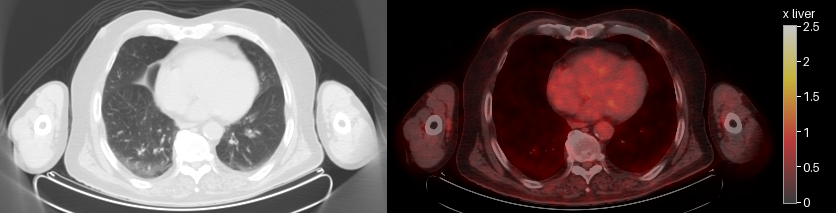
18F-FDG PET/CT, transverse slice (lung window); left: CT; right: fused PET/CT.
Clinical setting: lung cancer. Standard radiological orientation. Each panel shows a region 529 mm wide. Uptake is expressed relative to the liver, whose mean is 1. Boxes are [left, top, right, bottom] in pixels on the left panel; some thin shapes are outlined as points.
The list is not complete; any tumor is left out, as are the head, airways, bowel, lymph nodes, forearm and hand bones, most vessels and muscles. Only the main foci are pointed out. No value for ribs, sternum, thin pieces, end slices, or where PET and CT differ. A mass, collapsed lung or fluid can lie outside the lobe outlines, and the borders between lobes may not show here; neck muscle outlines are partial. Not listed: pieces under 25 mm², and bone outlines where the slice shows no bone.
Thoracic level.
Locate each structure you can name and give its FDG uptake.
Structures:
Lower lobe of the left lung: [216, 85, 284, 171]; about 0.3 x liver
Lower lobe of the right lung: [101, 83, 179, 179]; about 0.3 x liver
Middle lobe of the right lung: [103, 36, 177, 93]; about 0.2 x liver
Upper lobe of the left lung: outline 227,35 246,38 265,51 277,70 282,90 279,85 273,84 258,93 259,80 255,67 238,45 227,38; about 0.2 x liver
Heart muscle: outline 229,59 241,59 248,62 256,78 256,88 251,103 242,114 234,118 224,118 219,113 236,109 247,94 249,77 241,65 230,65 211,83 196,87 215,67; about 0.7 x liver
Left atrium: [185, 98, 218, 119]; about 0.8 x liver
Right atrium: [154, 65, 190, 111]; about 0.8 x liver
Left ventricle: [196, 65, 248, 112]; about 0.8 x liver
Right ventricle: [177, 50, 229, 86]; about 0.7 x liver
Aorta: [202, 122, 222, 139]; about 0.8 x liver
Left paraspinal muscles: [201, 174, 235, 190]; about 0.3 x liver
Right paraspinal muscles: [160, 177, 192, 192]; about 0.3 x liver
Left humerus: [334, 113, 350, 133]; about 0.2 x liver
Right humerus: [34, 115, 50, 135]; about 0.1 x liver
Sternum: [175, 27, 198, 38]
Vertebrae (parts of two levels): [185, 134, 195, 137] and [199, 155, 204, 159] and [184, 158, 192, 161] and [199, 165, 208, 170] and [182, 166, 192, 170] and outline 207,167 209,167 209,170 202,174 197,182 192,176 181,171 182,169 198,172
Right ribs: [107, 53, 115, 69] and [94, 94, 100, 121] and outline 104,141 116,162 117,168 110,162 102,149 101,142 and [174, 159, 181, 174] and [130, 179, 149, 187]
Left ribs: [256, 37, 266, 48] and [283, 82, 290, 104] and [284, 120, 293, 145] and [209, 155, 216, 171] and outline 269,164 272,165 271,168 261,178 255,180 248,179